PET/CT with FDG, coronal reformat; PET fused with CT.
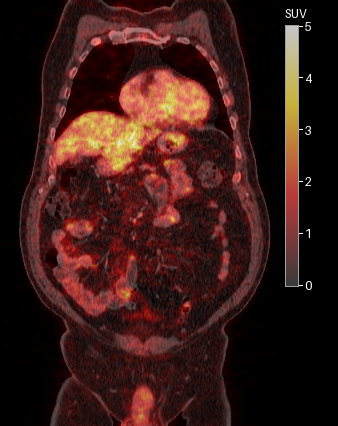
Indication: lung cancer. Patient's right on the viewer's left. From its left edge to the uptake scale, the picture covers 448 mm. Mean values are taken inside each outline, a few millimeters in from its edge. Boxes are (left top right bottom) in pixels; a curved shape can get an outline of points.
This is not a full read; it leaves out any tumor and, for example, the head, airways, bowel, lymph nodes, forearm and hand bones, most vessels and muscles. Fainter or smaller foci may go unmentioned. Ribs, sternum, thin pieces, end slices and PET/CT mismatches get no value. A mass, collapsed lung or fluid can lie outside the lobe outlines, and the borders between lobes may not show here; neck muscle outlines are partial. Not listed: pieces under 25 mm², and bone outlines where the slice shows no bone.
The plane lies in the front part of the trunk.
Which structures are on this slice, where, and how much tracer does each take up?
Structures:
Gallbladder: (68 154 82 164)
Liver: (54 113 160 164); SUVmean 2.8 outside the focus
Right middle lobe: (54 81 121 136); SUVmean 0.5
Left upper lobe: outline 173,45 189,45 203,56 203,59 212,69 231,134 216,127 215,122 219,113 218,101 212,97 204,84 194,78 185,76 162,59 161,51; SUVmean 0.3
Right upper lobe: (73 45 133 83); SUVmean 0.4
Pancreas: (139 165 154 170) and (126 167 132 172)
Stomach: (157 131 186 153) and (97 156 131 174); SUVmean 2.2
Myocardium: (164 81 210 125); SUVmean 2.8
Right atrium: (117 79 145 123); SUVmean 2.1
Left ventricle: (176 86 203 117); SUVmean 2.5
Right ventricle: (141 71 179 125); SUVmean 2.1
Portal and splenic vein: (100 141 111 145)
Sternum: (123 28 160 42)
Right ribs: (109 30 113 37) and (91 38 100 44) and (79 53 86 61) and (70 68 76 78) and (64 88 69 97) and (59 107 64 117) and (51 128 53 138) and (49 156 53 164) and (48 175 52 183)
Left ribs: (177 38 188 44) and (196 47 204 55) and (210 60 217 70) and (218 77 222 87) and (223 96 228 106) and (230 116 234 128) and (235 146 240 157) and (232 173 239 181)
There is a focus of increased uptake in the liver (peak SUV 4.7 in this picture), at (128 137 132 140).